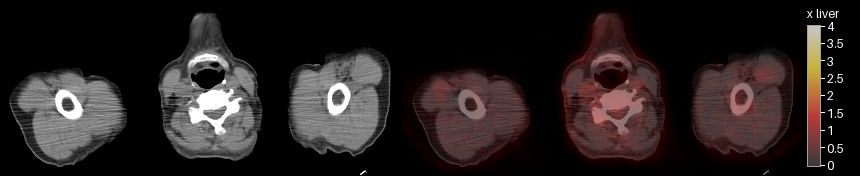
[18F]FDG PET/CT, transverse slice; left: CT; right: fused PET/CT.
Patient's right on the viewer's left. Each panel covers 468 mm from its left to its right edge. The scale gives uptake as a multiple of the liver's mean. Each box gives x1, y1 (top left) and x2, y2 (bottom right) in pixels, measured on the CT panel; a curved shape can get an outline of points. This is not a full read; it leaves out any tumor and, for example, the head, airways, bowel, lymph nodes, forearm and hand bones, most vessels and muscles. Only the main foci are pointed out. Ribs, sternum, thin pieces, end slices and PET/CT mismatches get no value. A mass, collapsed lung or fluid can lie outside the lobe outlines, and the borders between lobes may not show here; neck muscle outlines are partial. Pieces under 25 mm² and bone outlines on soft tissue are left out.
The slice passes through the middle of the neck.
[{"structure": "left humerus", "location": "x1=328 y1=83 x2=349 y2=114", "uptake": "mean uptake 0.5 times the liver's"}, {"structure": "right humerus", "location": "x1=56 y1=90 x2=81 y2=118", "uptake": "mean uptake 0.3 times the liver's"}, {"structure": "cervical vertebrae (parts of two levels)", "location": "x1=201 y1=90 x2=220 y2=99 and outline 231,90 232,94 227,100 230,103 240,99 237,101 237,110 227,115 220,124 223,133 217,134 215,127 206,119 191,121 189,109 200,108 197,100 200,97 212,100 219,97 221,92 227,94"}]